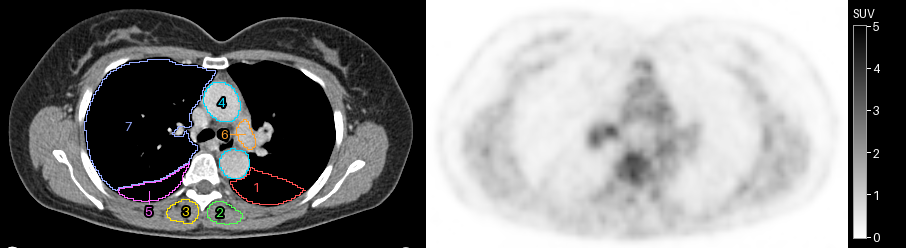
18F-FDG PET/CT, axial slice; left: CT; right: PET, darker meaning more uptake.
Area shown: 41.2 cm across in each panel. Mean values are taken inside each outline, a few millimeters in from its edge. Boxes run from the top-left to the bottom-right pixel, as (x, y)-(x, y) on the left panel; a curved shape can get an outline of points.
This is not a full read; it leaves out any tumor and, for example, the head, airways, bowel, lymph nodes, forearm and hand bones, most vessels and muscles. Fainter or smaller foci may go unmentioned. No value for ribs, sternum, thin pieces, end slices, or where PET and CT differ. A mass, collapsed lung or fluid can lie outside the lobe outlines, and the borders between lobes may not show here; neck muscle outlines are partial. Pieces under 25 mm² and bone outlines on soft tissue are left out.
Thoracic level.
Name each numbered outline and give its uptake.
1: left lower lobe, SUVmean 0.5
2: left deep back muscles, SUVmean 0.9
3: right deep back muscles, SUVmean 1.0
4: aorta, SUVmean 1.8
5: right lower lobe, SUVmean 0.7
6: pulmonary artery
7: right upper lobe, SUVmean 0.5
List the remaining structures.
Left upper lobe: (229, 62)-(334, 189); SUVmean 0.4
Left scapula: (314, 160)-(363, 204)
Right scapula: outline (54, 150) (63, 151) (76, 181) (88, 194) (101, 203) (102, 208) (99, 208) (78, 187) (71, 177) (68, 166) (55, 157)
Sternum: (203, 57)-(227, 68)
Vertebra: (187, 154)-(218, 183) and (187, 191)-(220, 209); SUVmean 3.0
Right ribs: (106, 59)-(125, 72) and (79, 91)-(91, 120) and (82, 154)-(108, 195) and (173, 177)-(188, 196)
Left ribs: (303, 70)-(323, 86) and (335, 113)-(342, 143) and (301, 167)-(329, 203)